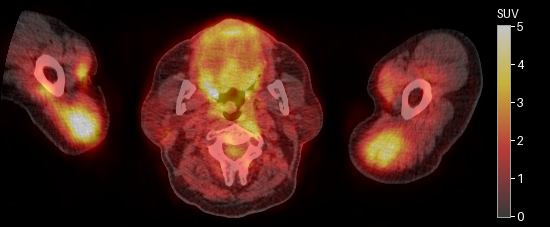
PET/CT with FDG, transverse slice; fused image.
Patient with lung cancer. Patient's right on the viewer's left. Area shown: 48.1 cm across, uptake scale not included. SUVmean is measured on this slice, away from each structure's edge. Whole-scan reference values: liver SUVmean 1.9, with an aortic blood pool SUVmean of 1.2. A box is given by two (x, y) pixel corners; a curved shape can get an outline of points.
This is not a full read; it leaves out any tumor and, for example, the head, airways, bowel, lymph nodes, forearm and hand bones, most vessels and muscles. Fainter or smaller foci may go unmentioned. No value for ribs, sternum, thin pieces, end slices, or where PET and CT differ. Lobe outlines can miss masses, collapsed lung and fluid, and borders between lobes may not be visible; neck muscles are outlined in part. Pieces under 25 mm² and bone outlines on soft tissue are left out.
Level of the upper cervical spine.
Outlined structures:
Left humerus: (401, 79)-(431, 119); SUVmean 1.2
Right humerus: (35, 54)-(64, 96); SUVmean 1.3
Cervical vertebra: (207, 125)-(263, 185); SUVmean 2.0
A focus of increased uptake lies in the right arm or shoulder, at (55, 103)-(99, 142); peak above SUV 5, the top of the scale. An area of increased uptake lies at the level of the upper neck, over 4 cm in front of the spine, near the midline, covering (196, 20)-(262, 133); peak above SUV 5, the top of the scale. There is a focus of increased uptake in the left arm or shoulder (peak SUV 4.3 in this picture), at (365, 131)-(403, 167). Focal uptake in the right arm or shoulder, at (77, 64)-(86, 80): peak SUV 3.9 in this picture. Focal uptake in the right arm or shoulder, at (38, 85)-(52, 98): peak SUV 3.4 in this picture.